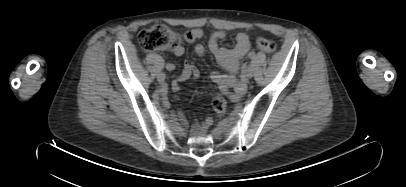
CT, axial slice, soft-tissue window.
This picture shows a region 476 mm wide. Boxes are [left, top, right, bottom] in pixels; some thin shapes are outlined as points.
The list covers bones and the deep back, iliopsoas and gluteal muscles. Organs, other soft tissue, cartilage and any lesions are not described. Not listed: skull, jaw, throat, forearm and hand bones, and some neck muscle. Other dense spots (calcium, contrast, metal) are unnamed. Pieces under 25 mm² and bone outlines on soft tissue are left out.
Pelvic level.
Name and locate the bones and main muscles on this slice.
[{"structure": "left ilium", "location": "outline 295,41 298,42 298,50 292,77 277,95 254,143 247,148 242,145 241,136 246,108 277,76"}, {"structure": "right ilium", "location": "outline 116,42 120,43 128,66 146,93 159,121 161,145 158,149 148,141 132,100 116,71"}, {"structure": "sacrum", "location": "outline 156,111 175,143 183,150 189,146 188,141 191,138 210,137 213,146 218,146 229,137 232,129 241,120 240,149 213,154 202,165 194,157 172,153 163,148 161,124 and [240, 110, 245, 118]"}, {"structure": "left deep back muscles", "location": "[211, 156, 229, 165]"}, {"structure": "right deep back muscles", "location": "[172, 157, 194, 165]"}, {"structure": "left gluteus maximus", "location": "outline 321,110 326,111 327,119 319,130 262,154 247,157 272,131"}, {"structure": "right gluteus maximus", "location": "outline 82,99 105,111 169,159 158,159 92,129 80,114 79,104"}, {"structure": "left gluteus medius", "location": "[269, 48, 327, 126]"}, {"structure": "right gluteus medius", "location": "outline 95,44 100,48 106,79 133,112 136,119 133,123 106,105 90,102 82,94 81,78 85,54"}, {"structure": "left gluteus minimus", "location": "outline 303,45 311,48 304,73 299,82 283,96 282,92 296,72 299,50"}, {"structure": "right gluteus minimus", "location": "outline 105,42 110,43 114,69 127,94 126,98 116,89 108,74 103,54"}, {"structure": "left iliopsoas", "location": "[248, 33, 294, 85]"}, {"structure": "right iliopsoas", "location": "[118, 33, 162, 86]"}]